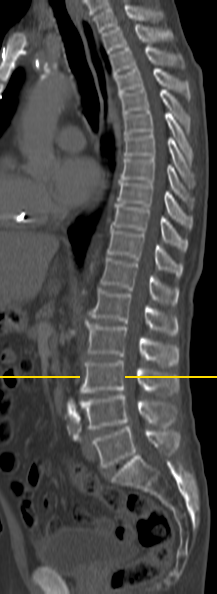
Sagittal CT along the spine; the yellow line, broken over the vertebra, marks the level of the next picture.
The line crosses the L3 vertebral body.
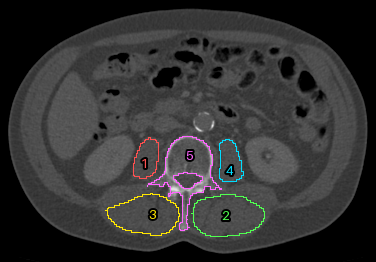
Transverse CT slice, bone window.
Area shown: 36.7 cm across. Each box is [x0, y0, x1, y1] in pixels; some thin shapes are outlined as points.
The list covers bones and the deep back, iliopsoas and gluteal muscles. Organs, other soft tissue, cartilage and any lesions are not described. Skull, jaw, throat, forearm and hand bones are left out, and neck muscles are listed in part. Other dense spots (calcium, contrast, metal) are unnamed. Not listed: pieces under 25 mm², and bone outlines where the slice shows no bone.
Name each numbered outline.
1: right psoas
2: left deep back muscles
3: right deep back muscles
4: left psoas
5: L3 vertebra